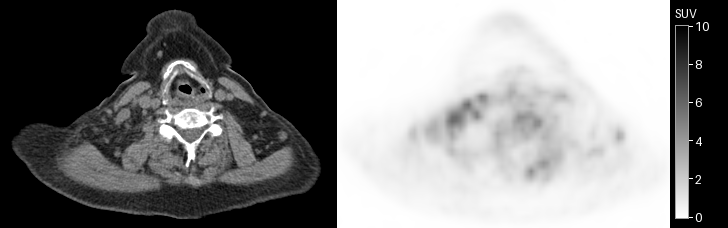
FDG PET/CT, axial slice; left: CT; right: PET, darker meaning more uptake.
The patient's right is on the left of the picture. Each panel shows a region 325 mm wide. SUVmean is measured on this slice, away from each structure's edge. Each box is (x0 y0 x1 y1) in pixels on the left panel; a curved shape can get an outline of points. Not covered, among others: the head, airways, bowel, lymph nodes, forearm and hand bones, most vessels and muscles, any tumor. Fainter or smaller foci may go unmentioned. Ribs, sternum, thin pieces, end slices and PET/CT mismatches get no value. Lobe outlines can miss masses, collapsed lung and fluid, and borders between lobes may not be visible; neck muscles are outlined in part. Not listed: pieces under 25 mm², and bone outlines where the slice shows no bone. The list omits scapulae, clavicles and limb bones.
Middle of the neck.
| Structure | Location | Uptake |
|---|---|---|
| left deep back muscles (part) | (200 147 224 171) | - |
| right deep back muscles (part) | (154 155 179 175) | SUVmean about 1.6 |
| cervical vertebrae (parts of two levels) | (158 108 221 127) and (213 125 221 134) and outline 161,125 169,126 189,145 198,140 210,126 215,125 215,128 212,133 207,131 203,135 194,148 194,159 190,159 186,165 186,146 174,136 169,139 163,136 160,133 | SUVmean about 3.8 |
There is a focus of increased uptake in the middle of the neck, far right of the midline (peak SUV 5.8 in this picture), at (109 100 143 133). There is a focus of increased uptake in the middle of the neck, far right of the midline (peak SUV 4.9 in this picture), at (141 94 149 102). Focal uptake in the left deep back muscles, at (203 161 210 166): peak SUV 4.0 in this picture.